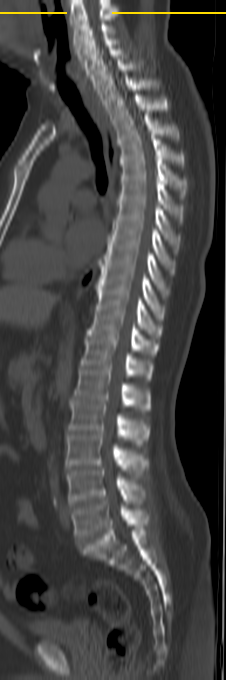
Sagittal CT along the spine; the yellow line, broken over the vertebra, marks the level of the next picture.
The line runs through the body of C2.
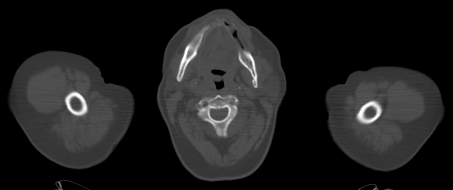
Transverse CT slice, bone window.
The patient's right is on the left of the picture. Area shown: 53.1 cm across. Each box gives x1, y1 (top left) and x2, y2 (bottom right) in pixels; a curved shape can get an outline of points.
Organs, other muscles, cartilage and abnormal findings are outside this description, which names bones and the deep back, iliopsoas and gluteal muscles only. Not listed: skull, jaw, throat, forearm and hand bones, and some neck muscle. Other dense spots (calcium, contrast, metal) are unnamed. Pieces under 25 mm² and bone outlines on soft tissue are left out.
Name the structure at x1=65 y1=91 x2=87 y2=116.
Right humerus.
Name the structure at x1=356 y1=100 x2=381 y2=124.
Left humerus.
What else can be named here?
C2 vertebra: x1=196 y1=95 x2=237 y2=136